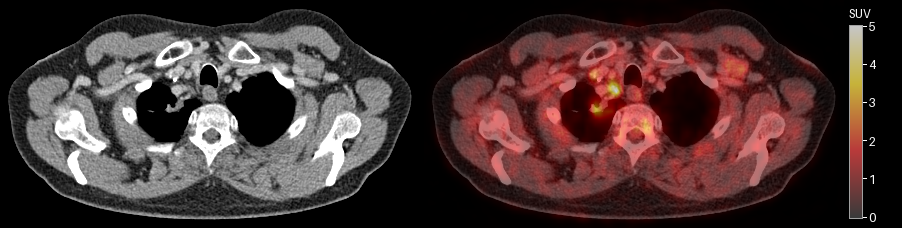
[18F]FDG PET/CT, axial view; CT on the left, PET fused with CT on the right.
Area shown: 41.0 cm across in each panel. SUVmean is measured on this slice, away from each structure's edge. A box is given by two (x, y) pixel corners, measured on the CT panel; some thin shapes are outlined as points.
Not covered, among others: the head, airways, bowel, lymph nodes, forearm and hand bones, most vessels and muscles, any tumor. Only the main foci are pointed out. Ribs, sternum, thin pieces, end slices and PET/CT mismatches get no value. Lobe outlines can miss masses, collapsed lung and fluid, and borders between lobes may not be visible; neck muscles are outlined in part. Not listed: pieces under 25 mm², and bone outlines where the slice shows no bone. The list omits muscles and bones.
Level of the thoracic inlet.
The upper lobe of the left lung is at (228, 73)-(292, 143), mean SUV 0.3. The upper lobe of the right lung is at (137, 84)-(184, 140), mean SUV 0.6. Left lobe of the thyroid: (218, 63)-(229, 76). Right lobe of the thyroid: (191, 59)-(210, 76).
A focus of increased uptake lies in the lower neck or upper chest, right of the midline, at (185, 82)-(195, 95); peak above the display maximum of SUV 5. A focus of increased uptake lies in the right lung field, in or next to the upper lobe of the right lung, at (170, 106)-(175, 112); SUV up to 3.5 here.